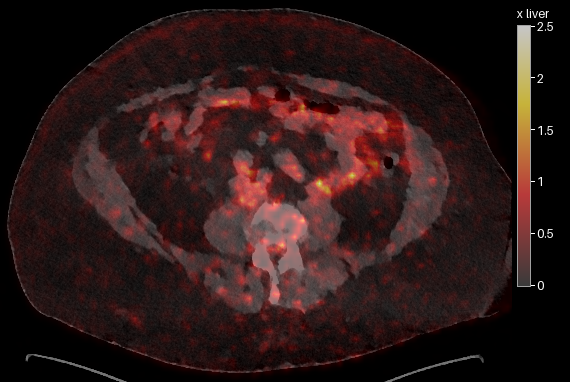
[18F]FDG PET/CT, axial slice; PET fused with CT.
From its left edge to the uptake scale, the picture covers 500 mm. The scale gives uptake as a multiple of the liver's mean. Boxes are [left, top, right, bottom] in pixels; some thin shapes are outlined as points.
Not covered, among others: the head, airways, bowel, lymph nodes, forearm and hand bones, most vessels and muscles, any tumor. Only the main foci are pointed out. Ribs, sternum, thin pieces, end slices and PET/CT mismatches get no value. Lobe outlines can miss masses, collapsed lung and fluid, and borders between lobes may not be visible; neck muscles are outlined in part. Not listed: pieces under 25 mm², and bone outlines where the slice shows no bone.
Abdomen.
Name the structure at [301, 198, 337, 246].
Left psoas, mean uptake 0.3 times the liver's.
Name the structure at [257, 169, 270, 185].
Left common iliac artery.
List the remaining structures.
Right psoas: [208, 204, 243, 251]; mean uptake 0.2 times the liver's
Vertebrae (parts of two levels): [249, 203, 304, 273] and [252, 248, 266, 268] and [258, 254, 271, 271] and [281, 254, 295, 271] and [270, 277, 280, 302]
Left common iliac vein: [255, 187, 265, 197]
Right common iliac artery: [229, 173, 250, 191]; mean uptake 0.7 times the liver's
Right deep back muscles: [206, 266, 267, 311]; mean uptake 0.3 times the liver's
Left deep back muscles: [283, 258, 342, 308]; mean uptake 0.2 times the liver's
Right common iliac vein: [240, 190, 254, 203]